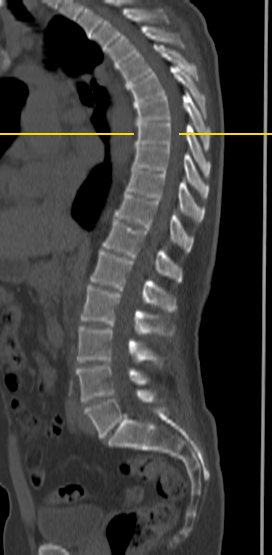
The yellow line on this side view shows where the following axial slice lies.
The slice is at T8.
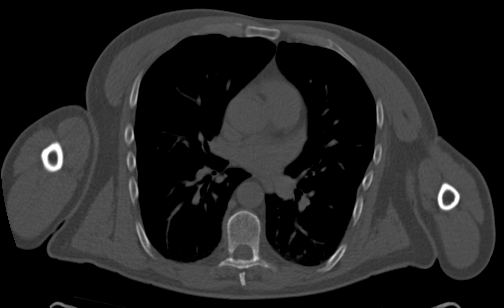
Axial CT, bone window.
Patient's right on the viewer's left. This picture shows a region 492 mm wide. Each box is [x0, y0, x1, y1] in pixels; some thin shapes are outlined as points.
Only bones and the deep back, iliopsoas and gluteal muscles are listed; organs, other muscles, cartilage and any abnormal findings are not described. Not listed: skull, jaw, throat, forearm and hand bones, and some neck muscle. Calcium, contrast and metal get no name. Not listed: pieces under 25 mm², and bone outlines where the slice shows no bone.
The part of T7 is at [240, 272, 245, 285]. T8 vertebra at [217, 211, 276, 271]. Left 3rd rib at [329, 42, 356, 66]. The left 4th rib is at [377, 101, 382, 128]. Left 5th rib: [374, 145, 380, 163]. The left 6th rib is at [363, 172, 371, 189]. Left 7th rib at [354, 198, 362, 224]. Left 8th rib at [317, 246, 345, 271]. The right 4th rib is at [129, 76, 139, 108]. The right 5th rib is at [124, 125, 133, 144]. Right 6th rib: [127, 153, 134, 171]. Right 7th rib: [129, 179, 137, 204]. Right 8th rib: [137, 222, 154, 258]. The sternum is at [246, 26, 279, 39]. Left humerus at [437, 182, 459, 211]. Right humerus at [41, 141, 63, 172]. The left deep back muscles are at [248, 269, 288, 285]. Right deep back muscles: [198, 267, 236, 283].